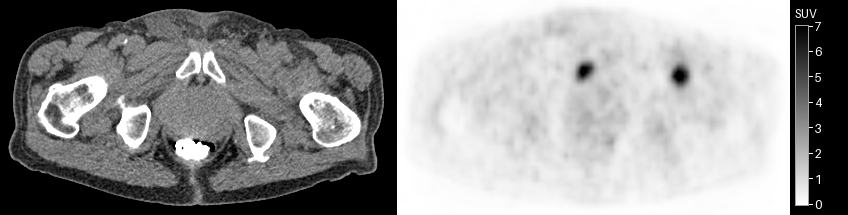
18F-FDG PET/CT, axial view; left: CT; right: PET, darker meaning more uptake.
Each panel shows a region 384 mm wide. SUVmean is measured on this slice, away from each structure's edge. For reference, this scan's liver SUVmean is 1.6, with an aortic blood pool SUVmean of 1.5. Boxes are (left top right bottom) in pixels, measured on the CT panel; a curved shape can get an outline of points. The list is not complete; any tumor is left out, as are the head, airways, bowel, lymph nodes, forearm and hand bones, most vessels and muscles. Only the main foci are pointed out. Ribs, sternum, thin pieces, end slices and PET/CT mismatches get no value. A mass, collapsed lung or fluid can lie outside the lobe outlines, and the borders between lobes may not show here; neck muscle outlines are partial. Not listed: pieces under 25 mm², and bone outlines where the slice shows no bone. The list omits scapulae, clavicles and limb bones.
The slice passes through the pelvis.
[{"structure": "right iliac or femoral artery", "location": "(116 35 127 43)"}, {"structure": "right iliac or femoral vein", "location": "(130 36 141 48)"}, {"structure": "left gluteus maximus", "location": "(213 152 342 189)", "uptake": "SUVmean 0.6"}, {"structure": "right gluteus maximus", "location": "(33 137 173 186)", "uptake": "SUVmean 0.6"}, {"structure": "left iliopsoas", "location": "(294 63 321 88)", "uptake": "SUVmean 1.1"}, {"structure": "right iliopsoas", "location": "(83 44 115 66)", "uptake": "SUVmean 0.9"}, {"structure": "left hip bone", "location": "(245 115 275 162) and (203 50 225 86)", "uptake": "SUVmean 1.5"}, {"structure": "right hip bone", "location": "(117 104 150 149) and (176 52 199 79)", "uptake": "SUVmean 1.5 away from the focus"}]
Focal uptake in the right hip bone, at (180 63 195 79): peak above SUV 7, the top of the scale.
There is also increased uptake at (275 66 291 85) (peak above SUV 7, the top of the scale).